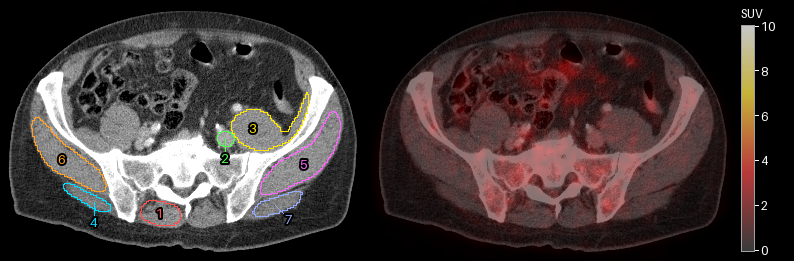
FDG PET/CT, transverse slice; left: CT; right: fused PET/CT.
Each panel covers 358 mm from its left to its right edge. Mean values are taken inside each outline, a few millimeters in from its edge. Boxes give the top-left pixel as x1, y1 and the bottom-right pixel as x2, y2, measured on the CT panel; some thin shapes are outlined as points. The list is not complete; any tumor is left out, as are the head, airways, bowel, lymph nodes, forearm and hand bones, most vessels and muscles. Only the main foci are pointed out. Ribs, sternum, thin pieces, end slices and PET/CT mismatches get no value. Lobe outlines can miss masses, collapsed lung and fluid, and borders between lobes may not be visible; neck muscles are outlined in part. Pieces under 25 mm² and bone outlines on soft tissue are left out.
The slice passes through the pelvis.
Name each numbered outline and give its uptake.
1: right deep back muscles, SUVmean 0.7
2: left iliac vein
3: left iliopsoas, SUVmean 1.0
4: right gluteus maximus, SUVmean 0.6
5: left gluteus medius, SUVmean 0.8
6: right gluteus medius, SUVmean 0.7
7: left gluteus maximus, SUVmean 0.6
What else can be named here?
Left iliac artery: x1=232 y1=103 x2=240 y2=111
Right iliac artery: x1=151 y1=123 x2=159 y2=131
Right iliac vein: x1=137 y1=127 x2=150 y2=143
Left deep back muscles: x1=192 y1=197 x2=222 y2=225; SUVmean 0.7
Right iliopsoas: x1=66 y1=106 x2=139 y2=150; SUVmean 0.8
Left ilium: outline 312,75 327,81 333,89 316,125 302,142 263,169 253,203 239,219 228,222 228,195 248,171 248,154 276,151 288,143 303,125 311,100 309,78; SUVmean 1.7
Right ilium: outline 54,71 62,72 60,97 70,130 100,154 112,149 119,151 116,154 117,173 134,191 136,200 131,222 118,216 100,164 64,137 52,123 38,84; SUVmean 1.5
Sacrum: x1=117 y1=138 x2=247 y2=214; SUVmean 1.8